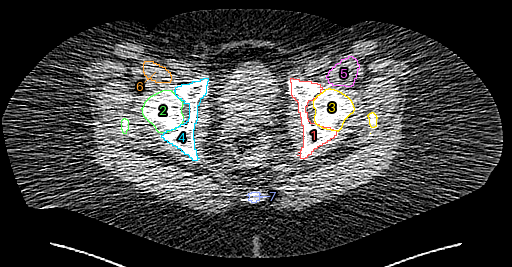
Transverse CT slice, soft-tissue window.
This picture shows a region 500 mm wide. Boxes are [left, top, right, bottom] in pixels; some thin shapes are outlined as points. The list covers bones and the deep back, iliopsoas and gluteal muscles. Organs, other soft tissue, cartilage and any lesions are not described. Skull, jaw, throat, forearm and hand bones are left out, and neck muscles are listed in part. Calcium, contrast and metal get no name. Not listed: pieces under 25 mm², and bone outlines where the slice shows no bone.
The slice passes through the pelvis.
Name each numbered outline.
1: left pelvic bone around the acetabulum
2: right femur
3: left femur
4: right pelvic bone around the acetabulum
5: left iliopsoas muscle
6: right iliopsoas muscle
7: coccyx or lowest sacrum
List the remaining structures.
Left gluteus maximus: [280, 133, 396, 208]
Right gluteus maximus: outline 103,138 111,139 129,152 161,166 202,176 225,193 227,203 220,211 200,211 124,179 101,162 98,149
Right gluteus medius: [97, 99, 128, 142]